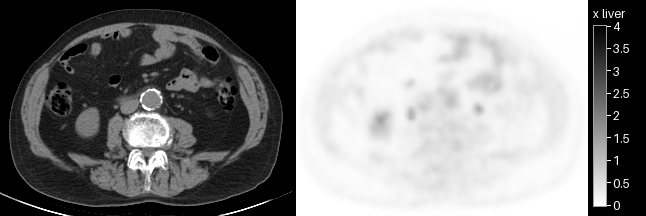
18F-FDG PET/CT, axial view; left: CT; right: PET, darker meaning more uptake.
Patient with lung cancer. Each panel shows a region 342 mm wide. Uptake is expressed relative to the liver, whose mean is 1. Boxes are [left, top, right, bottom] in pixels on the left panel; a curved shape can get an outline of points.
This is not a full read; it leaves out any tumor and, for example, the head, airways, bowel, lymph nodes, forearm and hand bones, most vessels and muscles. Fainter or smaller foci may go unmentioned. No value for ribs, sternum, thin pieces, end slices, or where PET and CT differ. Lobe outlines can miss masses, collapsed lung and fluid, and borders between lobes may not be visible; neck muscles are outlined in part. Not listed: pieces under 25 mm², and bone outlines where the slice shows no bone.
The slice passes through the abdomen.
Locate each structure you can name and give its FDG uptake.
Right kidney at [75, 108, 99, 136]. Aorta, [140, 89, 162, 109], mean uptake 0.8 times the liver's. The inferior vena cava is at [121, 100, 138, 113]. Left deep back muscles, [154, 162, 204, 195], mean uptake 0.3 times the liver's. Right deep back muscles [93, 166, 141, 195]: mean uptake 0.3 times the liver's. The left psoas is at [173, 119, 193, 150], mean uptake 0.4 times the liver's. Right psoas [107, 117, 121, 150]: mean uptake 0.3 times the liver's. Vertebrae (parts of two levels) at [124, 114, 168, 146] and [127, 150, 140, 168] and [156, 151, 167, 168] and outline 154,155 158,157 160,164 155,166 149,174 149,187 146,189 146,176 139,168 134,168 134,161 139,157 147,166.